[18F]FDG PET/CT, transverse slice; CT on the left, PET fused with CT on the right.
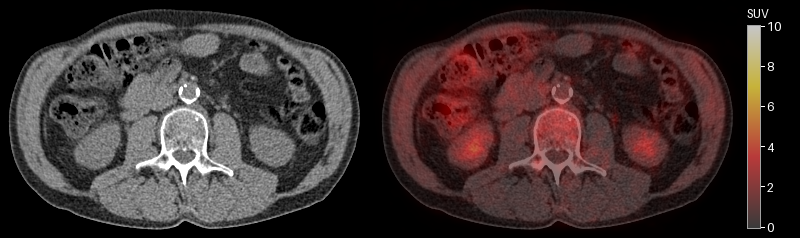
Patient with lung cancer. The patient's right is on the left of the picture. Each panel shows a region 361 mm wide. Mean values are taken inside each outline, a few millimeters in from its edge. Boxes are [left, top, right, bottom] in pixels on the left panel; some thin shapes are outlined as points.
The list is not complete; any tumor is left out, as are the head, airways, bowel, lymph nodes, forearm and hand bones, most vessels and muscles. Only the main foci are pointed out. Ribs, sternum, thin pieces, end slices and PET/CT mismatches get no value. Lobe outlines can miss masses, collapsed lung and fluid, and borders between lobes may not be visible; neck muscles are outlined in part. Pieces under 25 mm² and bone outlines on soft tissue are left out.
The slice passes through the abdomen.
Left kidney [250, 126, 294, 165]: SUVmean 2.2. Right kidney, [75, 124, 120, 168], SUVmean 2.8. Aorta, [179, 83, 198, 102], SUVmean 1.6. Inferior vena cava, [152, 94, 172, 110], SUVmean 1.1. Left deep back muscles, [192, 175, 266, 217], SUVmean 0.6. Right deep back muscles [102, 172, 181, 219]: SUVmean 0.6. Left psoas, [212, 114, 240, 163], SUVmean 0.9. Right psoas, [127, 117, 155, 159], SUVmean 0.9. The vertebra is at outline 182,107 198,112 206,120 206,156 231,169 232,174 215,168 201,173 192,165 187,169 184,183 175,165 162,168 147,163 138,167 142,161 152,160 161,153 162,121 165,115, SUVmean 2.4.
On PET there is increased uptake at [97, 145, 105, 151], in or next to the right kidney (peak SUV 4.5 in this picture).